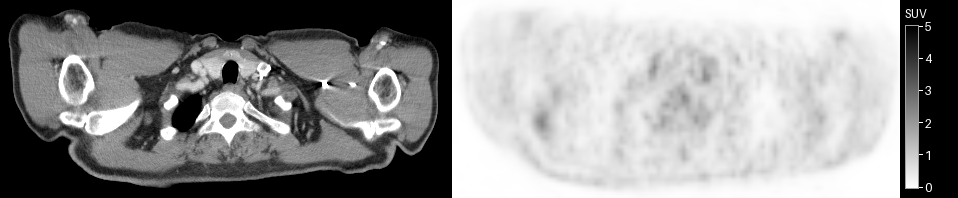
PET/CT with FDG, axial slice; left: CT; right: PET, darker meaning more uptake.
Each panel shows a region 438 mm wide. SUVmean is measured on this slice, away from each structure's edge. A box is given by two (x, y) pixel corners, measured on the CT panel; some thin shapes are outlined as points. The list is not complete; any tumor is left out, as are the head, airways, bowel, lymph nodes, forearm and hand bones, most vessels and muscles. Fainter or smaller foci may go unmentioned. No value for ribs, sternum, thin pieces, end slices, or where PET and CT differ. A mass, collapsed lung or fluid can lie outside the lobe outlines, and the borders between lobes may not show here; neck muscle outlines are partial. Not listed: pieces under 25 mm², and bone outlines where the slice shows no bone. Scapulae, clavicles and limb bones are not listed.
The slice passes through the thoracic inlet.
Anatomy and uptake:
- Right upper lobe: (173, 97)-(198, 128)
- Left deep back muscles: (235, 133)-(266, 158); SUVmean about 0.6
- Right deep back muscles: (195, 134)-(224, 158); SUVmean about 0.7
- Vertebrae (parts of two levels): (212, 93)-(244, 107) and (198, 109)-(260, 141); SUVmean about 1.4
- Right ribs: (165, 96)-(177, 108) and (196, 105)-(209, 123) and (161, 128)-(175, 138)
- Left ribs: (275, 97)-(291, 108) and outline (248, 102) (252, 103) (260, 113) (286, 125) (287, 131) (279, 132) (271, 125) (246, 113) (245, 104)